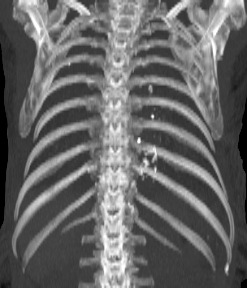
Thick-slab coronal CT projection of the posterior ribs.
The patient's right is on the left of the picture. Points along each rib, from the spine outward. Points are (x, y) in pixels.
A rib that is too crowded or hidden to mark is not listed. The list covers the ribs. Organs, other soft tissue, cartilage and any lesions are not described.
Right 1st rib: (98, 12)
Left 1st rib: (159, 7)
Right 2nd rib: (77, 20)
Left 2nd rib: (177, 22)
Right 3rd rib: (96, 27) (75, 29)
Left 3rd rib: (154, 27) (175, 31)
Right 4th rib: (93, 42)
Left 4th rib: (151, 44)
Right 5th rib: (90, 59) (69, 60)
Left 5th rib: (148, 59) (169, 62)
Right 6th rib: (88, 79) (67, 80) (46, 95)
Left 6th rib: (146, 79) (167, 82) (187, 91)
Right 7th rib: (87, 101) (66, 105) (45, 119)
Left 7th rib: (145, 100) (166, 102) (187, 113)
Right 8th rib: (87, 125) (66, 129) (46, 141)
Left 8th rib: (145, 124) (166, 127) (187, 138)
Right 9th rib: (87, 147) (66, 156) (45, 169)
Left 9th rib: (146, 147) (166, 156) (187, 166)
Right 10th rib: (87, 167) (65, 182) (44, 198)
Left 10th rib: (145, 169) (165, 181) (185, 195)
Right 11th rib: (85, 196) (64, 214) (43, 234)
Left 11th rib: (144, 200) (164, 214) (185, 231)
Right 12th rib: (85, 218) (64, 230)
Left 12th rib: (143, 225) (164, 241)